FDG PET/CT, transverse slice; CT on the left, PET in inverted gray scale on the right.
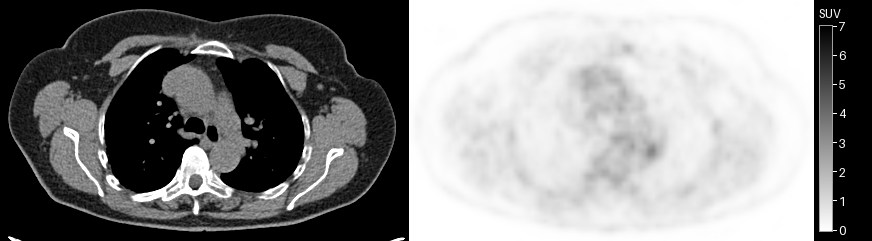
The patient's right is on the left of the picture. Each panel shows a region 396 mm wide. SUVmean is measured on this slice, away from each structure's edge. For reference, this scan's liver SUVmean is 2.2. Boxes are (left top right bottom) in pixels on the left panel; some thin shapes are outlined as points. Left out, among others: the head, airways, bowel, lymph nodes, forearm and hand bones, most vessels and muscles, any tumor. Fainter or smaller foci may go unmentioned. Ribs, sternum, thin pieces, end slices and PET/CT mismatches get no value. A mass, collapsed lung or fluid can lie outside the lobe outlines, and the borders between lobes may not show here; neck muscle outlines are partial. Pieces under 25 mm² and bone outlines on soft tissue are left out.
The slice passes through the chest.
Left lower lobe at (222 172 265 190). Left upper lobe (217 58 302 188): SUVmean 0.5, well below the liver. Right upper lobe, (105 50 194 191), SUVmean 0.6, well below the liver. The aorta is at (209 141 241 172) and (183 70 210 104), SUVmean 1.6, below the liver. The left deep back muscles are at (202 195 233 209), SUVmean 0.7. The right deep back muscles are at (162 195 190 211), SUVmean 0.9. Left scapula at outline 335,148 342,149 342,153 331,160 324,177 298,197 289,209 288,206 291,201 322,176 325,171 327,155 331,149. Right scapula: outline 66,127 78,134 78,158 97,181 102,195 99,193 96,184 79,164 75,156 75,144 64,132. Sternum: (193 41 231 57). Vertebrae (parts of two levels): (189 147 205 157) and outline 188,149 207,159 208,180 224,189 230,195 228,197 203,191 198,194 182,192 163,200 165,193 182,178 182,159 and (193 199 198 214). Right ribs at (128 47 159 74) and (98 116 104 143) and (98 152 107 168) and outline 178,171 177,181 161,196 150,200 135,200 132,197 165,187 and (108 176 121 189). Left ribs: (268 64 284 84) and (302 116 308 137) and (303 147 310 161) and (294 164 304 178) and (212 174 232 193) and (259 184 287 198).